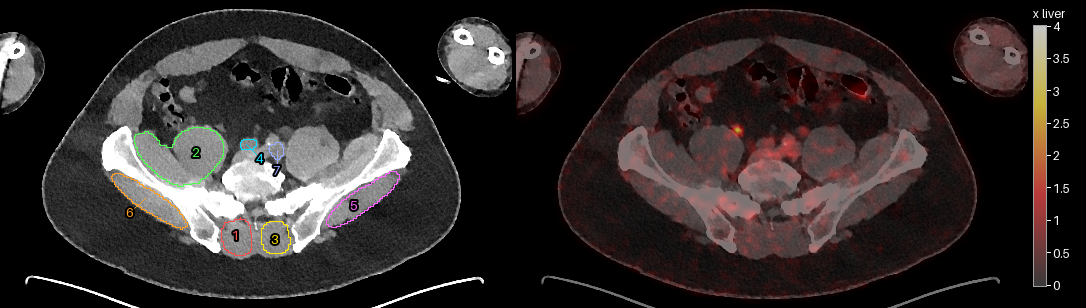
18F-FDG PET/CT, axial slice; left: CT; right: fused PET/CT.
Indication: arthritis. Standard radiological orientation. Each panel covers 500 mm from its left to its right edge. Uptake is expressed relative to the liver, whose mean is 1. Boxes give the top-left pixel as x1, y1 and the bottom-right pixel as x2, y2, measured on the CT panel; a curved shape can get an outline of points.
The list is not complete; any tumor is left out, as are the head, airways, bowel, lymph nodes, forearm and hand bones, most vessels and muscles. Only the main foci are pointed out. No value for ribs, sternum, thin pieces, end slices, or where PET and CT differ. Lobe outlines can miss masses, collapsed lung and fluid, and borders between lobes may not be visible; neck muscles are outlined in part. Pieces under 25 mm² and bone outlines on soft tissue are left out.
Pelvic level.
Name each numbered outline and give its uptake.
1: right deep back muscles, mean uptake 0.3 times the liver's
2: right iliopsoas, mean uptake 0.2 times the liver's
3: left deep back muscles, mean uptake 0.2 times the liver's
4: right iliac artery
5: left gluteus medius, mean uptake 0.2 times the liver's
6: right gluteus medius, mean uptake 0.3 times the liver's
7: left iliac vein
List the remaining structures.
Left iliac artery: x1=268 y1=134 x2=279 y2=144
Right iliac vein: x1=232 y1=151 x2=245 y2=161
Right gluteus maximus: x1=175 y1=236 x2=188 y2=243
Left iliopsoas: x1=284 y1=127 x2=380 y2=184; mean uptake 0.3 times the liver's
Left ilium: outline 385,129 397,133 409,149 406,166 385,172 342,195 327,210 318,234 296,252 293,249 293,225 312,204 316,186 325,190 337,189 357,178 375,157; mean uptake 0.3 times the liver's
Right ilium: outline 124,124 128,124 131,130 135,155 153,176 172,189 191,189 194,203 217,227 217,252 210,251 190,235 189,222 162,192 117,169 107,171 104,168 101,155 104,139; mean uptake 0.3 times the liver's
Sacrum: x1=192 y1=189 x2=261 y2=217 and x1=265 y1=186 x2=315 y2=214; mean uptake 0.4 times the liver's
Vertebra: x1=222 y1=159 x2=284 y2=186; mean uptake 0.4 times the liver's
There is also increased uptake at x1=219 y1=128 x2=224 y2=132 (peak uptake 3.0 times the liver's mean), outside the named organs.